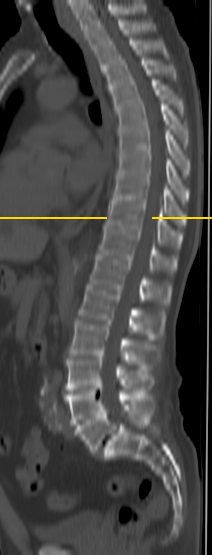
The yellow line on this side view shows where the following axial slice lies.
Level: T10.
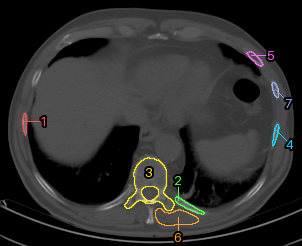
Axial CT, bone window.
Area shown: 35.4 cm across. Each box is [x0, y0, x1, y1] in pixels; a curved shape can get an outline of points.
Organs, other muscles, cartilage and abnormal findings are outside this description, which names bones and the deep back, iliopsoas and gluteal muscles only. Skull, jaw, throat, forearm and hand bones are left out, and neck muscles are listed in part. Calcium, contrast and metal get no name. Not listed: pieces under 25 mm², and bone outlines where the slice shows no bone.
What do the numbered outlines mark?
1: right 8th rib
2: left 10th rib
3: T10 vertebra
4: left 8th rib
5: left 6th rib
6: left deep back muscles
7: left 7th rib
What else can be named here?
Part of T9: [147, 207, 153, 223]
Left 9th rib: [235, 179, 264, 206]
Right 6th rib: [57, 38, 69, 48]
Right 7th rib: [32, 70, 40, 85]
Right 9th rib: [35, 173, 63, 203]
Right 10th rib: outline 129,185 132,186 132,191 124,201 106,209 99,209 101,206 122,195
Right deep back muscles: [100, 205, 145, 223]